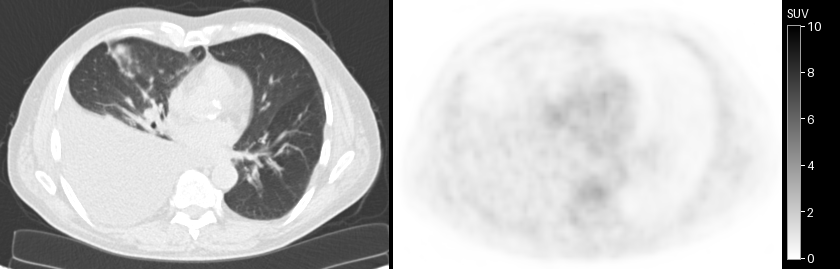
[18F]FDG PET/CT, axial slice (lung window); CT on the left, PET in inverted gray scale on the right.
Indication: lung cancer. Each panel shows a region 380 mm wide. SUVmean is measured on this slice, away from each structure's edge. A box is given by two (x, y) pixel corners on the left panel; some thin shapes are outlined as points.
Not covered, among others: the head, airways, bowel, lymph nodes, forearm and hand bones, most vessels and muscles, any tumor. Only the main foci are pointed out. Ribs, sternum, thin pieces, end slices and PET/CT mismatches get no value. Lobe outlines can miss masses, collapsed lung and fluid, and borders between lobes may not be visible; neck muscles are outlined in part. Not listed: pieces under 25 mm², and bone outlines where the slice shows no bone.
The slice passes through the chest.
[{"structure": "left lower lobe", "location": "(223, 87)-(326, 220)", "uptake": "SUVmean 0.5"}, {"structure": "right lower lobe", "location": "(70, 42)-(167, 124) and (133, 123)-(144, 130) and (157, 133)-(167, 138) and (150, 122)-(155, 128)", "uptake": "SUVmean 0.5"}, {"structure": "right middle lobe", "location": "(152, 91)-(169, 102) and (115, 51)-(123, 55)"}, {"structure": "left upper lobe", "location": "(208, 34)-(318, 139)", "uptake": "SUVmean 0.3"}, {"structure": "right upper lobe", "location": "(102, 37)-(206, 93)", "uptake": "SUVmean 0.6"}, {"structure": "myocardium", "location": "(225, 96)-(233, 103)"}, {"structure": "left atrium", "location": "(177, 120)-(233, 152)", "uptake": "SUVmean 1.8"}, {"structure": "right atrium", "location": "(168, 85)-(182, 106)"}, {"structure": "right ventricle", "location": "(202, 64)-(233, 95)", "uptake": "SUVmean 1.5"}, {"structure": "aorta", "location": "(187, 90)-(215, 118) and (211, 160)-(236, 189)", "uptake": "SUVmean 1.8"}, {"structure": "left deep back muscles", "location": "(200, 227)-(247, 246)", "uptake": "SUVmean 0.9"}, {"structure": "right deep back muscles", "location": "(142, 225)-(189, 247)", "uptake": "SUVmean 0.9"}, {"structure": "left scapula", "location": "(329, 152)-(353, 182)"}, {"structure": "right scapula", "location": "(36, 172)-(55, 193)"}, {"structure": "sternum", "location": "(181, 30)-(210, 45)"}, {"structure": "vertebrae (parts of two levels)", "location": "(176, 171)-(215, 207) and (171, 216)-(215, 229) and (190, 230)-(198, 238)", "uptake": "SUVmean 2.3"}, {"structure": "right ribs", "location": "(121, 30)-(126, 35) and (54, 65)-(70, 109) and (51, 131)-(59, 159) and (62, 177)-(93, 226)"}, {"structure": "left ribs", "location": "(257, 25)-(304, 53) and (325, 94)-(332, 124) and (320, 140)-(329, 164) and (284, 190)-(312, 224) and (214, 205)-(219, 212)"}]